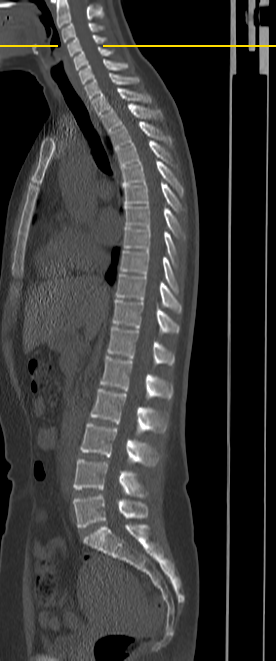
The yellow line on this side view shows where the following axial slice lies.
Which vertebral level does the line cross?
The line runs through the body of C4.
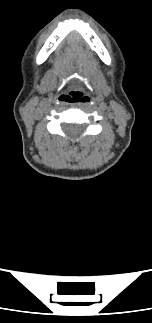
Axial CT, soft-tissue window.
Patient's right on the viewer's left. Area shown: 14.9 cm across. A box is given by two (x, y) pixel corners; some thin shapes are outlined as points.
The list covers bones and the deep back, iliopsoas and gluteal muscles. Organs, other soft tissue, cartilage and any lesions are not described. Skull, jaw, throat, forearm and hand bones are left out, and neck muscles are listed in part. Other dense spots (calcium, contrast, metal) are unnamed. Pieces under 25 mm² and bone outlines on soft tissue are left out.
The C4 vertebra is at (48, 110)-(100, 135) and (88, 125)-(100, 133).